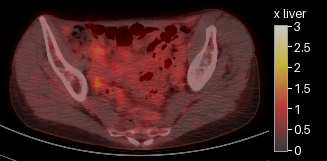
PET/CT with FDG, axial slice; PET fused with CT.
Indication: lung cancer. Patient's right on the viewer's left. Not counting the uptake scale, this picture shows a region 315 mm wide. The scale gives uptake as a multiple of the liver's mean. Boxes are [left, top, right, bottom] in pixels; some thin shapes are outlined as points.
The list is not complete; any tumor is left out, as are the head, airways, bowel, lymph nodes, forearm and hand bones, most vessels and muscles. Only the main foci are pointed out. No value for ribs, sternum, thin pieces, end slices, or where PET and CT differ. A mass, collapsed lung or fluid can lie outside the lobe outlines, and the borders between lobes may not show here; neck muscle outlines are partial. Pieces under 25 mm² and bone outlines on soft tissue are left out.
Pelvis.
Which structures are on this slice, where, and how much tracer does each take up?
The left iliac artery is at [181, 45, 185, 50]. Left iliac vein: [179, 51, 185, 62]. The left gluteus maximus is at outline 242,80 245,83 244,88 229,111 183,134 174,133 173,128 177,122 201,99, about 0.3 x liver. The right gluteus maximus is at outline 27,91 93,119 106,130 108,136 40,116 27,103 24,95, about 0.3 x liver. Left gluteus medius, [209, 22, 249, 91], about 0.3 x liver. The right gluteus medius is at outline 27,35 33,41 34,60 39,70 69,99 68,102 27,90 21,85 17,73 17,57 19,46, about 0.4 x liver. Left gluteus minimus at [211, 25, 229, 80]. Right gluteus minimus: outline 37,27 40,30 44,55 61,81 62,88 46,75 36,57 34,33. Left iliopsoas muscle [186, 15, 212, 58]: about 0.3 x liver. The right iliopsoas muscle is at [56, 35, 84, 68], about 0.4 x liver. Left iliac bone, [187, 25, 217, 90], about 0.4 x liver. Right iliac bone outline 41,16 44,17 62,57 84,77 86,93 83,101 72,96 49,62 39,21: about 0.5 x liver. The sacrum is at [108, 128, 169, 144].